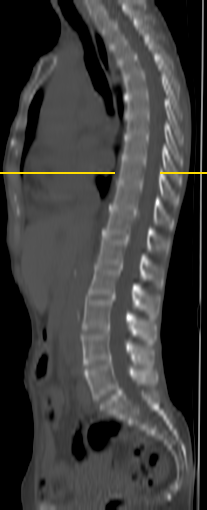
The yellow line on this side view shows where the following axial slice lies.
The line crosses the T10 vertebral body.
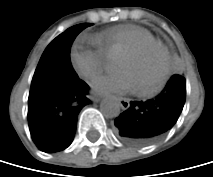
CT, axial slice, soft-tissue window.
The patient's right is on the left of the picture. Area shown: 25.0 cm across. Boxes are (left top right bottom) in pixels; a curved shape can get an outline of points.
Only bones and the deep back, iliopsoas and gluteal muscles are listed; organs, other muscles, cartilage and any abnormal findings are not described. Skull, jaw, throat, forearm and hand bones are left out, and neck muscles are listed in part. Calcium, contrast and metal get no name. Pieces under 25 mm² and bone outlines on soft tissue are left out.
Labeled structures:
- Part of T9: (90 147 98 157)
- T10 vertebra: (74 108 112 153)
- Left 5th rib: (186 76 190 94)
- Left 6th rib: (183 101 189 112)
- Left 7th rib: (177 114 183 126)
- Left 8th rib: (165 127 175 141)
- Left 9th rib: (139 144 158 152)
- Left 10th rib: (108 131 123 147)
- Right 4th rib: (50 28 61 39)
- Right 5th rib: (28 71 32 83)
- Right 6th rib: (23 90 27 102)
- Right 7th rib: (22 105 26 118)
- Right 8th rib: (25 126 30 140)
- Right 9th rib: (37 152 51 158)
- Right 10th rib: (64 134 78 152)
- Sternum: (111 15 117 20)
- Left deep back muscles: (98 148 132 161)
- Right deep back muscles: (64 149 90 164)